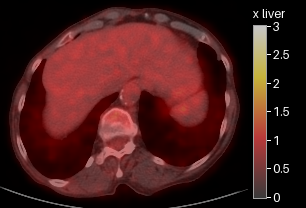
PET/CT with FDG, axial view; PET fused with CT.
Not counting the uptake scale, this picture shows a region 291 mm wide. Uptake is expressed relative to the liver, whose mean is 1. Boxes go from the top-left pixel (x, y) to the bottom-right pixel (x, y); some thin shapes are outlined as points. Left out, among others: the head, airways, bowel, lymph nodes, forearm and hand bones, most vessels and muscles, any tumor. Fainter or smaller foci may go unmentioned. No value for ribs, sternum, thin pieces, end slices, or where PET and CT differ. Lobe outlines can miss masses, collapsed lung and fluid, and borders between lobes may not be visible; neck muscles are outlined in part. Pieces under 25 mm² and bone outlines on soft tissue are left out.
Lower chest and upper abdomen.
| Structure | Location | Uptake |
|---|---|---|
| liver | (43, 22) to (195, 125) | here 0.9 times the whole liver's mean |
| left lower lobe | (140, 56) to (225, 165) | mean uptake 0.4 times the liver's |
| right lower lobe | outline (43, 61) (39, 76) (43, 94) (38, 125) (40, 132) (50, 142) (60, 143) (69, 138) (85, 123) (103, 99) (116, 94) (98, 116) (92, 146) (84, 165) (75, 173) (61, 178) (41, 173) (31, 161) (21, 137) (20, 121) (26, 95) (32, 76) | mean uptake 0.4 times the liver's |
| left upper lobe | (198, 44) to (215, 56) | - |
| spleen | (177, 97) to (202, 121) | - |
| stomach | (166, 75) to (198, 105) | - |
| aorta | (119, 84) to (140, 103) | mean uptake 0.8 times the liver's |
| inferior vena cava | (107, 80) to (120, 92) | - |
| left deep back muscles | (124, 155) to (168, 184) | mean uptake 0.4 times the liver's |
| right deep back muscles | (72, 161) to (114, 192) | mean uptake 0.4 times the liver's |
| vertebrae (parts of three levels) | (102, 108) to (136, 136) and (100, 132) to (120, 139) and (126, 139) to (133, 146) and (96, 147) to (134, 163) and (116, 169) to (121, 176) | - |
| right ribs | (57, 33) to (71, 46) and (31, 59) to (40, 71) and (18, 95) to (24, 111) and (17, 136) to (26, 158) and (85, 158) to (92, 166) and (49, 180) to (67, 186) | - |
| left ribs | (200, 34) to (209, 43) and (221, 56) to (228, 70) and (225, 92) to (228, 106) and (220, 119) to (226, 136) and (187, 154) to (208, 170) and (153, 157) to (164, 163) | - |